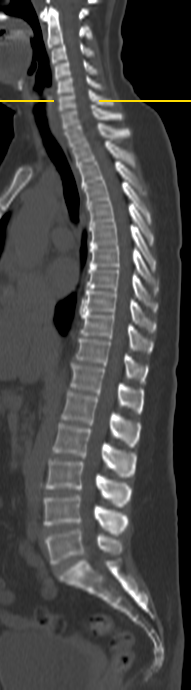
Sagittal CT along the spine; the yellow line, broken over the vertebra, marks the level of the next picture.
Level: C6.
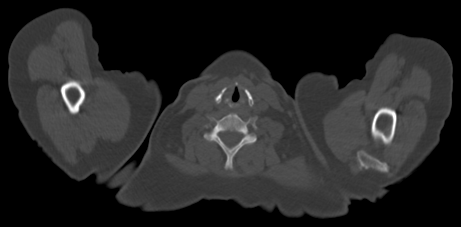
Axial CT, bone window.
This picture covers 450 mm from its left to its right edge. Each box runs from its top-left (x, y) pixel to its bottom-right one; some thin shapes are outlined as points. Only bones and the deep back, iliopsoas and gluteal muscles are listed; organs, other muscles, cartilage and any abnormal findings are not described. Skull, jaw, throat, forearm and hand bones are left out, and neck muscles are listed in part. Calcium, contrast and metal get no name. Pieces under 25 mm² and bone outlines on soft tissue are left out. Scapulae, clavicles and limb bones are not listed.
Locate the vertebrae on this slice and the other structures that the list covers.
Labeled structures:
C6 vertebra: outline (229, 114) (235, 114) (244, 122) (257, 117) (254, 122) (257, 129) (249, 122) (246, 125) (246, 133) (255, 136) (255, 141) (239, 147) (232, 156) (231, 167) (226, 167) (227, 154) (218, 142) (207, 139) (204, 134) (211, 133) (216, 126) (209, 117) (218, 120)
Left deep back muscles (part): (236, 148) to (260, 170)
Right deep back muscles (part): (198, 145) to (220, 166)